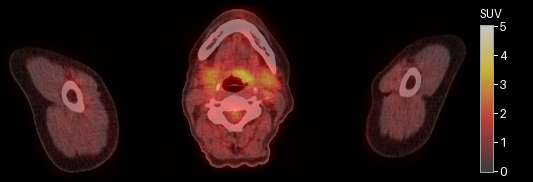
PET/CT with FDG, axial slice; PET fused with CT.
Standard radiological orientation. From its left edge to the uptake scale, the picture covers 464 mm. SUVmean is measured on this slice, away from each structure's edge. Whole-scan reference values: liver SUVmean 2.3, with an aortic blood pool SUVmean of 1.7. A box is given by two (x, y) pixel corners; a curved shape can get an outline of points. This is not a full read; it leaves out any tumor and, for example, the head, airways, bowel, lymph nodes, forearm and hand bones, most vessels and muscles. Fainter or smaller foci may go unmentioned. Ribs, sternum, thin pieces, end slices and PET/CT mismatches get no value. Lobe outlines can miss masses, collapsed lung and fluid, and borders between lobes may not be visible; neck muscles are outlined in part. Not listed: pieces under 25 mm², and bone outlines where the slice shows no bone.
Level of the middle cervical spine.
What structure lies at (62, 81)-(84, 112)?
Right humerus, SUVmean 0.8.
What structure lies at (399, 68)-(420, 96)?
Left humerus, SUVmean 0.7.
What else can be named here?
Cervical vertebra: (206, 96)-(260, 131); SUVmean 1.4
Focal uptake at the level of the middle of the neck, near the midline, in front of the spine, at (238, 72)-(250, 81): peak SUV 3.5 in this picture.